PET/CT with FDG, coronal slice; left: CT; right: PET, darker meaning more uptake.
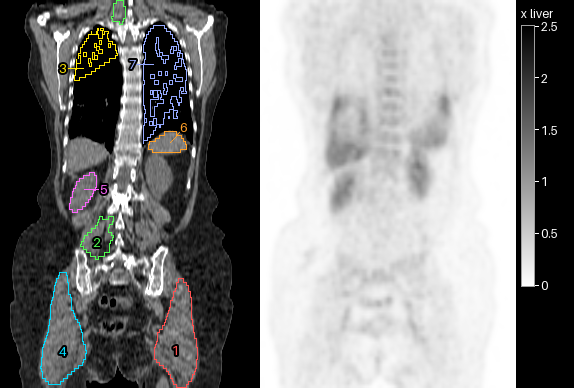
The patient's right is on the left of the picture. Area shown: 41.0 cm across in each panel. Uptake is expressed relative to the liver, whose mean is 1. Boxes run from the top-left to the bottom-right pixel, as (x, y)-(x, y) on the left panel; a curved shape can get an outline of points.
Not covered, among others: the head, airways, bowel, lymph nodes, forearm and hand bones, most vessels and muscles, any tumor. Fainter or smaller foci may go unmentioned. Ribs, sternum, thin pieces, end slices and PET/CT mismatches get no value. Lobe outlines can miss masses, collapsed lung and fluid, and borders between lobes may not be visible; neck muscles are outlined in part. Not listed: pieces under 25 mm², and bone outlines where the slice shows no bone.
The plane lies in the back part of the trunk.
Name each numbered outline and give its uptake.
1: left gluteus maximus, mean uptake 0.2 times the liver's
2: right deep back muscles, mean uptake 0.3 times the liver's
3: right upper lobe, mean uptake 0.3 times the liver's
4: right gluteus maximus, mean uptake 0.3 times the liver's
5: right kidney, mean uptake 1.1 times the liver's
6: spleen, mean uptake 0.8 times the liver's
7: left lower lobe, mean uptake 0.3 times the liver's
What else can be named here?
Left kidney: (144, 153)-(172, 199); mean uptake 1.0 times the liver's
Liver: (67, 138)-(107, 171); mean uptake on this slice 1.1 times the whole liver's mean
Right lower lobe: outline (116, 56) (117, 65) (120, 66) (120, 90) (119, 93) (115, 94) (117, 109) (112, 131) (112, 146) (111, 149) (108, 149) (107, 141) (108, 144) (110, 135) (107, 130) (106, 119) (108, 110) (112, 110) (113, 106) (107, 96) (97, 105) (96, 102) (89, 102) (86, 99) (84, 90) (82, 91) (83, 96) (76, 96) (75, 81) (85, 78) (86, 75) (91, 75) (100, 66) (109, 63) (110, 59) (115, 59) and (69, 110)-(94, 137) and (94, 122)-(101, 140); mean uptake 0.4 times the liver's
Left deep back muscles: (125, 213)-(155, 249) and (134, 0)-(147, 21); mean uptake 0.3 times the liver's
Left gluteus medius: (165, 253)-(177, 290); mean uptake 0.2 times the liver's
Right gluteus medius: (69, 257)-(76, 277)
Right psoas: (108, 169)-(109, 174)
Left ilium: (147, 247)-(166, 296); mean uptake 0.4 times the liver's
Right ilium: (75, 250)-(89, 293); mean uptake 0.4 times the liver's
Sacrum: (124, 257)-(150, 293) and (89, 263)-(112, 290) and (109, 275)-(126, 284); mean uptake 0.4 times the liver's
Left scapula: outline (209, 16) (211, 16) (212, 24) (208, 30) (204, 31) (199, 41) (202, 59) (202, 83) (199, 93) (197, 93) (200, 87) (200, 56) (197, 38) (187, 28) (201, 31) (205, 27)
Right scapula: outline (53, 31) (60, 31) (61, 34) (65, 34) (66, 31) (69, 31) (68, 37) (66, 40) (62, 41) (58, 50) (59, 90) (57, 44) (53, 37) and (38, 13)-(49, 24) and (59, 94)-(64, 109)
Vertebrae (parts of 18 levels): (129, 0)-(131, 5) and (128, 9)-(131, 18) and (125, 19)-(132, 24) and (129, 19)-(144, 30) and (111, 22)-(127, 33) and (132, 31)-(137, 40) and (119, 34)-(124, 43) and (121, 47)-(139, 62) and (123, 63)-(139, 74) and (124, 75)-(140, 87) and (122, 88)-(140, 99) and (122, 100)-(140, 115) and (118, 113)-(141, 130) and (117, 128)-(140, 146) and (114, 147)-(139, 165) and (113, 166)-(117, 177) and (130, 169)-(134, 180) and (104, 185)-(142, 212) and (108, 207)-(111, 212) and (129, 207)-(132, 215) and (116, 213)-(123, 227) and (115, 235)-(123, 246) and outline (118, 247) (121, 253) (128, 253) (128, 256) (131, 257) (129, 262) (126, 262) (125, 259) (120, 259) (119, 256) (113, 256) (112, 259) (107, 259) (107, 257) (111, 256) (111, 253) (116, 252); mean uptake 0.7 times the liver's
Right ribs: (101, 22)-(110, 27) and (79, 28)-(87, 37) and (112, 34)-(116, 40) and (72, 47)-(76, 52) and (118, 47)-(120, 52) and (70, 59)-(74, 68) and (69, 75)-(72, 83) and (69, 88)-(72, 96) and (69, 100)-(71, 109) and (64, 116)-(67, 127) and (64, 138)-(66, 146) and (63, 163)-(65, 171)
Left ribs: (144, 19)-(155, 24) and (168, 22)-(177, 33) and (140, 31)-(143, 40) and (180, 41)-(184, 46) and (138, 44)-(141, 52) and (185, 53)-(189, 62) and (188, 69)-(191, 77) and (189, 84)-(191, 90) and (190, 100)-(192, 112) and (194, 122)-(196, 130) and (192, 147)-(194, 155) and (187, 178)-(189, 187)